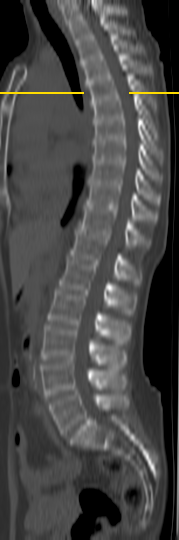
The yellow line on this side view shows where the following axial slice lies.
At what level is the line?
The slice is at T5.
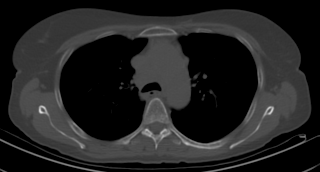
CT, axial slice, bone window.
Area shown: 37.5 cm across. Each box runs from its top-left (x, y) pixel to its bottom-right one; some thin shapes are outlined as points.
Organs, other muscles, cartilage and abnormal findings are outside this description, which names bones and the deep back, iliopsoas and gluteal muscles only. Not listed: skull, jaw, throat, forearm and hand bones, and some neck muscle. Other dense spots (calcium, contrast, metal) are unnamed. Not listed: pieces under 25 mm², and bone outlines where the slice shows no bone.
T5 vertebra: (144, 98) to (167, 123) and (142, 131) to (170, 147). Part of T6 at (143, 129) to (152, 134) and (160, 129) to (168, 134) and (173, 139) to (180, 144). Left 3rd rib at (238, 36) to (252, 50). The left 4th rib is at (258, 69) to (262, 87). Left 5th rib: (244, 101) to (255, 123). The left 6th rib is at outline (169, 121) (178, 132) (197, 143) (209, 144) (224, 139) (225, 141) (216, 148) (199, 148) (183, 143) (168, 127). The right 2nd rib is at (98, 32) to (108, 37). Right 3rd rib: (59, 50) to (71, 66). The right 4th rib is at (55, 90) to (62, 108). Right 5th rib at (69, 121) to (86, 138). Right 6th rib: (117, 123) to (144, 143). Sternum at (140, 26) to (175, 36). Left scapula: (230, 106) to (273, 147). Right scapula at (38, 105) to (84, 148). Left deep back muscles: (159, 139) to (181, 153). Right deep back muscles at (131, 137) to (153, 152).